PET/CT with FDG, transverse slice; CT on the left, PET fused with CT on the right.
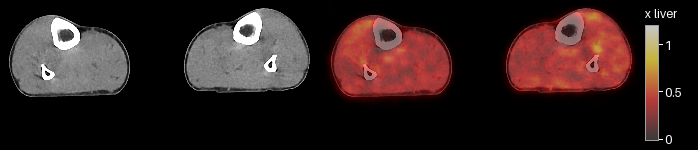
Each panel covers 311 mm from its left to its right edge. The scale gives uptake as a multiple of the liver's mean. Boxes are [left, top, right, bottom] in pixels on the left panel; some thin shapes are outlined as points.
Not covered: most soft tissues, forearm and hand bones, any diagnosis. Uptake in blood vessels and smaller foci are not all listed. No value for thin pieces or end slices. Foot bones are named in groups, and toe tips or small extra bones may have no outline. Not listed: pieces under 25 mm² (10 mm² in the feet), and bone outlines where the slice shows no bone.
The slice passes through the lower legs.
[{"structure": "left fibula", "location": "[264, 54, 277, 72]"}, {"structure": "right fibula", "location": "[41, 64, 54, 80]"}, {"structure": "left tibia", "location": "[233, 11, 262, 44]", "uptake": "about 0.1 x liver"}, {"structure": "right tibia", "location": "[51, 18, 80, 49]", "uptake": "about 0.1 x liver"}]